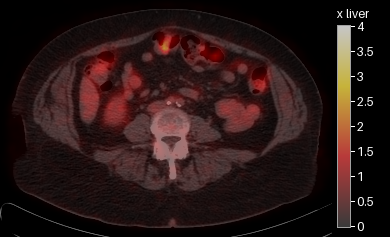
FDG PET/CT, transverse slice; fused image.
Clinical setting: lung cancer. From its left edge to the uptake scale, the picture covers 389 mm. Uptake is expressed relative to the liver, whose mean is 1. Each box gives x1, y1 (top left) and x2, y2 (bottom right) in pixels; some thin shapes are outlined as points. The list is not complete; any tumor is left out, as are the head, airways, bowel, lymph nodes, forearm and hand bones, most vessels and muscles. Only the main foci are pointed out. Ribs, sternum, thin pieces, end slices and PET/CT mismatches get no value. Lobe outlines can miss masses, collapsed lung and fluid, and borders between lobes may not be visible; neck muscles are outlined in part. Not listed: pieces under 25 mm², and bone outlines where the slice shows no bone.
Abdominal level.
[{"structure": "right kidney", "location": "x1=104 y1=96 x2=125 y2=125"}, {"structure": "liver", "location": "x1=79 y1=76 x2=98 y2=123", "uptake": "here 0.9 times the whole liver's mean"}, {"structure": "left common iliac artery", "location": "x1=176 y1=98 x2=183 y2=106"}, {"structure": "right common iliac artery", "location": "x1=166 y1=97 x2=174 y2=104"}, {"structure": "IVC", "location": "x1=148 y1=101 x2=163 y2=111"}, {"structure": "left paraspinal muscles", "location": "x1=178 y1=153 x2=228 y2=189", "uptake": "about 0.3 x liver"}, {"structure": "right paraspinal muscles", "location": "x1=115 y1=155 x2=166 y2=188", "uptake": "about 0.3 x liver"}, {"structure": "left psoas muscle", "location": "x1=192 y1=117 x2=217 y2=141", "uptake": "about 0.3 x liver"}, {"structure": "right psoas muscle", "location": "x1=124 y1=114 x2=149 y2=141", "uptake": "about 0.3 x liver"}, {"structure": "vertebrae (parts of two levels)", "location": "x1=151 y1=117 x2=188 y2=157 and x1=162 y1=147 x2=168 y2=151 and x1=172 y1=147 x2=184 y2=157 and x1=156 y1=154 x2=163 y2=158 and x1=170 y1=169 x2=175 y2=178"}]
Further areas of uptake in the abdomen or pelvis: x1=163 y1=44 x2=167 y2=49; up to 2.4 x liver.